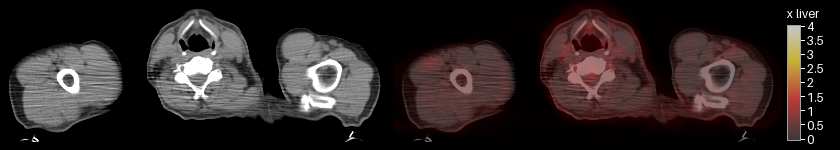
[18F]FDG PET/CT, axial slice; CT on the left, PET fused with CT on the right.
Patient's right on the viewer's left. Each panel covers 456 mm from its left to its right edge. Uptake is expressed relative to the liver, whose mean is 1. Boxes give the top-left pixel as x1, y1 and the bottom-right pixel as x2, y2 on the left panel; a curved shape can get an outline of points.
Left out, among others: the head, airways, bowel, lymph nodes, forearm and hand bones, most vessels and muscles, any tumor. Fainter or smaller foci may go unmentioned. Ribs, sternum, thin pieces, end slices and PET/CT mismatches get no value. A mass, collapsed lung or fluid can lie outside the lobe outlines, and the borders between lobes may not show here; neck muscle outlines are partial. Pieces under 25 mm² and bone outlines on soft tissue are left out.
Middle of the neck.
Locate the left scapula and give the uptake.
At x1=308 y1=89 x2=334 y2=107; about 0.3 x liver.
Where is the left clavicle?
At x1=302 y1=96 x2=309 y2=108.
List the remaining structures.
Left humerus: x1=308 y1=59 x2=341 y2=93; about 0.2 x liver
Cervical vertebrae (parts of two levels): outline 195,57 206,59 207,71 187,73 181,65 180,72 191,84 198,87 209,77 219,78 210,81 203,89 206,98 195,98 195,91 187,83 175,79 179,72 173,71 177,68 176,65 188,63 and x1=207 y1=60 x2=211 y2=72 and x1=209 y1=69 x2=221 y2=77
Left paraspinal muscles (part): x1=212 y1=93 x2=217 y2=97
Right humerus: x1=57 y1=68 x2=78 y2=92; about 0.4 x liver